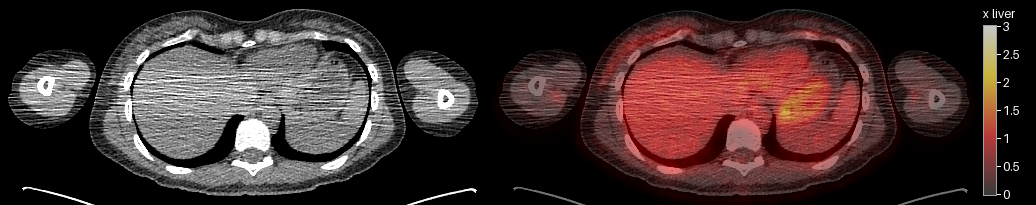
FDG PET/CT, axial view; CT on the left, PET fused with CT on the right.
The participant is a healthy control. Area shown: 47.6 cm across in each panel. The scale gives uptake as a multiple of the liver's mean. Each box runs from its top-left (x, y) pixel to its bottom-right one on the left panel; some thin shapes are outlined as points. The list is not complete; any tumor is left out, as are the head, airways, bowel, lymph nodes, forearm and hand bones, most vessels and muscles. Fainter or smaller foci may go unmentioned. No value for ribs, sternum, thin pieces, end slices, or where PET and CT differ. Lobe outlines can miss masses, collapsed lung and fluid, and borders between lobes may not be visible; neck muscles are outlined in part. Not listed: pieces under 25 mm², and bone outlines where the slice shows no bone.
Level of the lung bases and upper abdomen.
On this slice:
Liver: (134, 47) to (251, 155); mean uptake on this slice 1.0 times the whole liver's mean
Left lower lobe: outline (369, 107) (360, 137) (351, 148) (332, 160) (296, 160) (279, 154) (273, 146) (272, 138) (278, 132) (283, 115) (286, 138) (295, 149) (310, 153) (332, 152) (355, 135) and outline (338, 44) (346, 44) (357, 53) (371, 76) (371, 88) (369, 88) (367, 76) (361, 64) (346, 52) (332, 49)
Right lower lobe: outline (232, 116) (242, 118) (235, 127) (228, 154) (222, 160) (200, 166) (177, 166) (155, 157) (138, 134) (139, 130) (145, 140) (164, 155) (191, 158) (206, 152) (218, 140)
Right middle lobe: outline (186, 40) (199, 41) (206, 46) (223, 50) (225, 54) (215, 54) (184, 43) (180, 46) (164, 49) (150, 57) (158, 50)
Left upper lobe: (324, 41) to (338, 49)
Spleen: (290, 84) to (364, 151); mean uptake 0.8 times the liver's
Stomach: (287, 58) to (349, 128); mean uptake 1.1 times the liver's
Myocardium: (294, 47) to (319, 73)
Right ventricle: (245, 45) to (301, 87); mean uptake 0.9 times the liver's
Aorta: (261, 106) to (280, 126); mean uptake 0.9 times the liver's
Left deep back muscles: (258, 165) to (311, 183); mean uptake 0.3 times the liver's
Right deep back muscles: (203, 168) to (248, 183); mean uptake 0.3 times the liver's
Left humerus: (437, 89) to (454, 108); mean uptake 0.2 times the liver's
Right humerus: (37, 76) to (54, 95); mean uptake 0.2 times the liver's
Sternum: (243, 41) to (253, 46)
Vertebra: (235, 120) to (268, 150) and (231, 161) to (271, 175); mean uptake 0.5 times the liver's
Right ribs: (163, 31) to (190, 46) and (137, 51) to (147, 64) and (125, 73) to (133, 89) and (125, 102) to (131, 121) and (134, 136) to (153, 160) and (168, 167) to (191, 173)
Left ribs: (315, 33) to (327, 39) and (346, 40) to (359, 50) and (369, 65) to (376, 79) and (371, 93) to (378, 109) and (357, 122) to (370, 146) and (322, 157) to (345, 169)